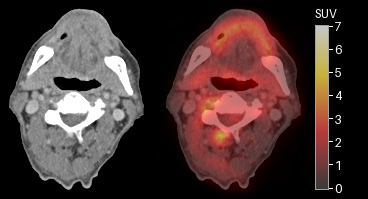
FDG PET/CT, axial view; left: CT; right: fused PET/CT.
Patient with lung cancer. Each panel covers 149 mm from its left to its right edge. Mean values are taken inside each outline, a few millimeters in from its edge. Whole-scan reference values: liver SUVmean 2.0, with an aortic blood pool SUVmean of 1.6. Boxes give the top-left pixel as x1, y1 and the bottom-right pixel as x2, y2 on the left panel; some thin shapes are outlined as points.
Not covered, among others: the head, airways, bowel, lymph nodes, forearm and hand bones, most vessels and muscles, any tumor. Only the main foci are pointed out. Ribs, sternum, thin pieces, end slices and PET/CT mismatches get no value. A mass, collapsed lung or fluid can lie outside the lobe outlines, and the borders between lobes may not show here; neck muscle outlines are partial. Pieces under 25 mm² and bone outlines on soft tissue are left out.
Level of the middle cervical spine.
Cervical vertebrae (parts of two levels) at outline 72,92 86,99 90,107 94,107 98,99 103,102 100,107 103,112 80,130 80,141 75,130 87,118 89,109 69,111 64,98 and outline 59,101 63,102 68,111 58,111 58,117 69,127 77,125 74,131 72,129 67,131 60,124 49,123 45,120 45,113 49,110 58,111.
There is a focus of increased uptake at the level of the middle of the neck, near the midline, next to the spine (SUV up to 4.9 here), at x1=56 y1=129 x2=70 y2=143. Focal uptake at the level of the middle of the neck, right of the midline, next to the spine, at x1=44 y1=97 x2=63 y2=112: SUV up to 3.6 here. An area of increased uptake lies at the level of the middle of the neck, over 4 cm in front of the spine, covering x1=57 y1=21 x2=114 y2=59; SUV up to 3.5 here. Uptake next to a vertebra can come from degenerative change or muscle, though infection, inflammation or a tumor can look alike.